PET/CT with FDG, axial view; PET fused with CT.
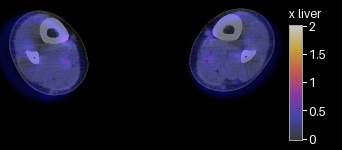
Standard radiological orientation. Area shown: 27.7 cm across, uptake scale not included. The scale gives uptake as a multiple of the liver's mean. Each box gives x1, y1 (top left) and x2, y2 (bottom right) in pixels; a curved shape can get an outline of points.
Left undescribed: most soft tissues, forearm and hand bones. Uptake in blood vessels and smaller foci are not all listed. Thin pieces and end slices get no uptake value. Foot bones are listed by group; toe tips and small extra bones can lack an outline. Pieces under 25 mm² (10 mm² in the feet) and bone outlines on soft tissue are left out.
Lower legs.
Left fibula at x1=241 y1=50 x2=255 y2=62. Right fibula: x1=26 y1=51 x2=39 y2=63. The left tibia is at x1=213 y1=14 x2=242 y2=40, about 0.1 x liver. The right tibia is at x1=39 y1=17 x2=68 y2=44, about 0.2 x liver.